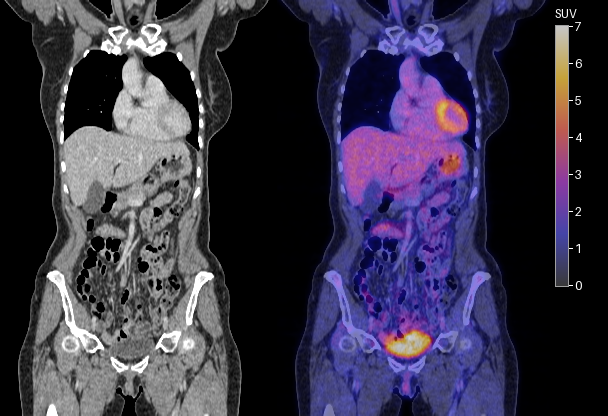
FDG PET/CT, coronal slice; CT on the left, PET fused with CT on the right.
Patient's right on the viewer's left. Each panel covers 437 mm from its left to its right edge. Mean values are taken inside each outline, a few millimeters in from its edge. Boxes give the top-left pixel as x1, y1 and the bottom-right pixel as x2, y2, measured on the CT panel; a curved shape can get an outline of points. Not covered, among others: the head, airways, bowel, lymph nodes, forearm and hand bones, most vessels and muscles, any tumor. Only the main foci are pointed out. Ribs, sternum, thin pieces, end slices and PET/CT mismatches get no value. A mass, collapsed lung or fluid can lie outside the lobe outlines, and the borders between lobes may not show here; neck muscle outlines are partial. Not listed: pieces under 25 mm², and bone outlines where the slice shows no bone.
The plane lies in the front part of the trunk.
Outlined structures:
- Urinary bladder: x1=108 y1=334 x2=153 y2=357; peak above SUV 7, the top of the scale
- Gallbladder: x1=83 y1=180 x2=103 y2=213; SUVmean 1.4, below the liver
- Liver: x1=64 y1=126 x2=189 y2=205; SUVmean 2.9
- Left lower lobe: x1=191 y1=142 x2=198 y2=147
- Right lower lobe: x1=64 y1=127 x2=77 y2=138
- Right middle lobe: x1=63 y1=86 x2=117 y2=130; SUVmean 0.5, well below the liver
- Left upper lobe: outline 163,52 174,54 189,73 198,111 197,141 189,141 186,138 193,130 190,112 176,96 172,95 163,81 144,65 146,58 153,58; SUVmean 0.6, well below the liver
- Right upper lobe: x1=69 y1=51 x2=126 y2=91; SUVmean 0.5, well below the liver
- Pancreas: x1=122 y1=187 x2=145 y2=205
- Stomach: x1=142 y1=152 x2=190 y2=194 and x1=115 y1=199 x2=124 y2=209 and x1=132 y1=184 x2=140 y2=188; SUVmean 3.4, above the liver
- Myocardium: x1=155 y1=99 x2=190 y2=136; SUVmean 4.5, above the liver
- Right atrium: x1=112 y1=90 x2=132 y2=128; SUVmean 2.0, below the liver
- Left ventricle: x1=165 y1=107 x2=187 y2=134; SUVmean 3.5, above the liver
- Right ventricle: x1=125 y1=88 x2=171 y2=140; SUVmean 2.5, similar to the liver
- Aorta: x1=121 y1=58 x2=143 y2=96; SUVmean 2.4, below the liver
- Left external iliac or femoral artery: x1=163 y1=317 x2=167 y2=321
- Right external iliac or femoral artery: x1=91 y1=317 x2=95 y2=321
- Left external iliac or femoral vein: x1=163 y1=320 x2=167 y2=329
- Right external iliac or femoral vein: x1=91 y1=322 x2=96 y2=331
- Portal and splenic vein: x1=116 y1=157 x2=121 y2=162 and x1=132 y1=201 x2=138 y2=203
- Pulmonary artery: x1=146 y1=75 x2=162 y2=89; SUVmean 2.3, below the liver
- Left gluteus medius: x1=205 y1=289 x2=217 y2=325; SUVmean 0.8
- Right gluteus medius: x1=38 y1=292 x2=51 y2=333; SUVmean 0.9
- Left gluteus minimus: x1=196 y1=289 x2=210 y2=329; SUVmean 0.8
- Right gluteus minimus: x1=51 y1=283 x2=61 y2=329; SUVmean 0.9
- Left iliopsoas: x1=169 y1=285 x2=192 y2=329 and x1=183 y1=349 x2=202 y2=366; SUVmean 1.1
- Right iliopsoas: x1=69 y1=292 x2=89 y2=329 and x1=59 y1=354 x2=74 y2=372; SUVmean 1.1
- Left ilium: outline 199,272 209,272 212,276 205,280 198,289 192,311 192,321 189,325 186,325 186,311 193,293 195,275; SUVmean 1.6
- Left acetabulum and superior pubic ramus: x1=156 y1=330 x2=179 y2=351; SUVmean 1.2
- Left pubic bone: x1=132 y1=356 x2=146 y2=372; SUVmean 1.4
- Right ilium, acetabulum and superior pubic ramus: outline 52,270 57,270 63,275 64,286 72,307 74,325 95,335 103,348 87,351 83,348 80,337 71,333 66,323 60,290 54,281 46,276; SUVmean 1.4
- Right pubic bone: x1=111 y1=356 x2=127 y2=372; SUVmean 1.5
- Left clavicle: x1=141 y1=24 x2=159 y2=42; SUVmean 1.2
- Right clavicle: x1=108 y1=26 x2=126 y2=44; SUVmean 1.1
- Left femur: x1=182 y1=337 x2=193 y2=349
- Right femur: x1=62 y1=334 x2=79 y2=351 and x1=46 y1=403 x2=57 y2=415; SUVmean 1.1
- Sternum: x1=126 y1=37 x2=151 y2=53
- Right ribs: x1=101 y1=39 x2=111 y2=53 and x1=83 y1=51 x2=87 y2=57 and x1=69 y1=67 x2=72 y2=76 and x1=64 y1=86 x2=67 y2=93 and x1=61 y1=103 x2=63 y2=110 and x1=60 y1=116 x2=63 y2=121 and x1=60 y1=133 x2=62 y2=141 and x1=61 y1=161 x2=64 y2=170 and x1=64 y1=184 x2=67 y2=192
- Left ribs: x1=158 y1=39 x2=165 y2=53 and x1=177 y1=52 x2=181 y2=61 and x1=191 y1=71 x2=193 y2=80 and x1=196 y1=90 x2=199 y2=96 and x1=199 y1=105 x2=202 y2=111 and x1=199 y1=120 x2=202 y2=126 and x1=198 y1=137 x2=201 y2=145 and x1=197 y1=167 x2=199 y2=175 and x1=193 y1=187 x2=199 y2=198